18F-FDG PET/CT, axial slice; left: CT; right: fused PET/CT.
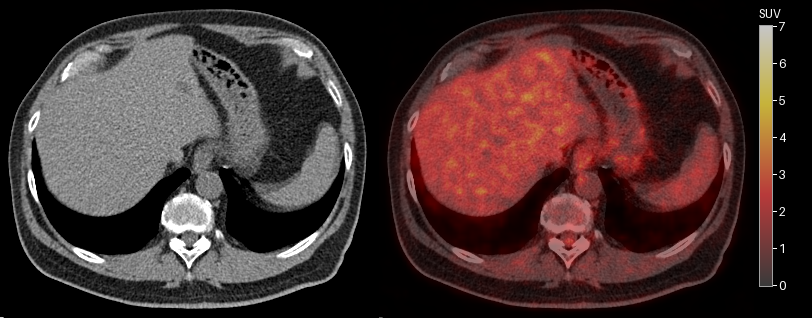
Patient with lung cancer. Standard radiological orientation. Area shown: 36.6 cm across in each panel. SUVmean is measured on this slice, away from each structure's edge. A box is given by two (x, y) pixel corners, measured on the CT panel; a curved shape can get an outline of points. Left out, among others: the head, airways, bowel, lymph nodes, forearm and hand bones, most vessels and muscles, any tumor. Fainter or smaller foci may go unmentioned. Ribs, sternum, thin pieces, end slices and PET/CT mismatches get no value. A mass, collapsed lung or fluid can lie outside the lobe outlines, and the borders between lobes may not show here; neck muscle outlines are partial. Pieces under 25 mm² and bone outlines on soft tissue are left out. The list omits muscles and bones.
Lower chest and upper abdomen.
Structures:
Liver: (35, 34)-(219, 215); mean SUV 2.3
Lower lobe of the left lung: outline (221, 168) (239, 188) (240, 198) (245, 204) (260, 213) (275, 216) (313, 207) (332, 190) (342, 168) (342, 181) (330, 212) (313, 232) (284, 246) (254, 250) (235, 238) (226, 227) (229, 197) (220, 176); mean SUV 0.5, well below the liver
Lower lobe of the right lung: outline (34, 151) (40, 183) (48, 195) (60, 207) (94, 219) (107, 219) (133, 210) (149, 194) (153, 197) (157, 185) (164, 184) (178, 170) (184, 168) (188, 175) (162, 200) (156, 233) (151, 238) (133, 252) (103, 253) (77, 246) (55, 229) (38, 196) (32, 167); mean SUV 0.5, well below the liver
Spleen: (263, 125)-(337, 210); mean SUV 1.7, below the liver
Stomach with its contents: (189, 45)-(270, 172); mean SUV 1.3, below the liver
Aorta: (195, 171)-(222, 198); mean SUV 1.6, below the liver
IVC: (163, 151)-(180, 163)